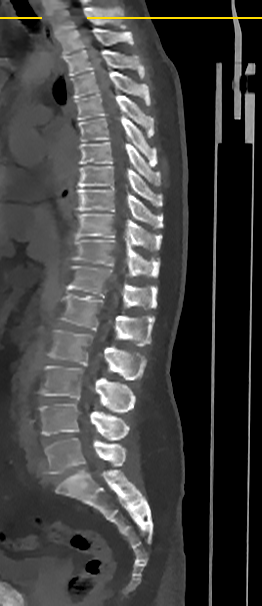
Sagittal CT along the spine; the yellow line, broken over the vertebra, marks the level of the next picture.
Level: T1.
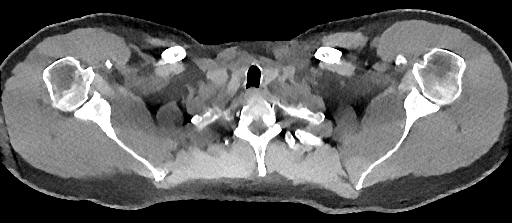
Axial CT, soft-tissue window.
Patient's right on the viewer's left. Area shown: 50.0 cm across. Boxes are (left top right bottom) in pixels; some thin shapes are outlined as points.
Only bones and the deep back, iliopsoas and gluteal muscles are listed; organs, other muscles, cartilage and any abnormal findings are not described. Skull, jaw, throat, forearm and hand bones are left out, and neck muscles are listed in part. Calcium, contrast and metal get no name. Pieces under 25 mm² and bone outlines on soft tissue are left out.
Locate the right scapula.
Outline 95,91 108,107 108,123 115,138 163,173 162,179 155,179 143,162 133,158 94,123 73,115 73,110.
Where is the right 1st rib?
At (191 112 214 125) and (224 114 230 118).
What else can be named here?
Left humerus: (413 48 464 104)
Part of T2: (282 134 294 147) and (224 139 231 149)
T1 vertebra: (241 99 274 126) and outline 278,128 280,132 264,147 264,173 261,175 255,150 248,141 236,136 235,130 261,137 267,131
Right clavicle: (164 45 188 61)
Left clavicle: (312 45 340 63)
Left deep back muscles: (266 140 297 174)
Right humerus: (43 56 94 110)
Left scapula: outline 411,87 420,88 440,107 416,121 401,146 367,174 361,189 356,189 361,177 395,150 404,138 407,129 405,102
Left 1st rib: (295 108 325 122) and (273 103 291 114)
Left 2nd rib: (295 130 325 145)
Right deep back muscles: (221 142 254 173)